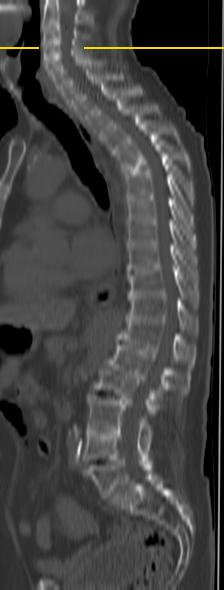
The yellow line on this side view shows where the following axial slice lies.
The line runs through the body of C4.
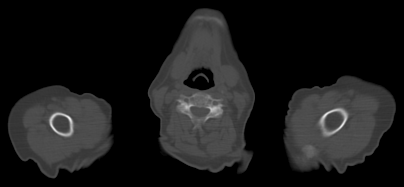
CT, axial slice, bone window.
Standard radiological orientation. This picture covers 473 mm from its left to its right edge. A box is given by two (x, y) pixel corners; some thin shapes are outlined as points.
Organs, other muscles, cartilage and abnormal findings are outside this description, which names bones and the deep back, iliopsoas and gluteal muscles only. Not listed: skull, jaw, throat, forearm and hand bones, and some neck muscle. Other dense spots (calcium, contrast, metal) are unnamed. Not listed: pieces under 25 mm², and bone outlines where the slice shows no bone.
[{"structure": "C4 vertebra", "location": "(177, 93)-(222, 129)"}, {"structure": "left humerus", "location": "(319, 107)-(348, 136)"}, {"structure": "right humerus", "location": "(49, 112)-(73, 137)"}]